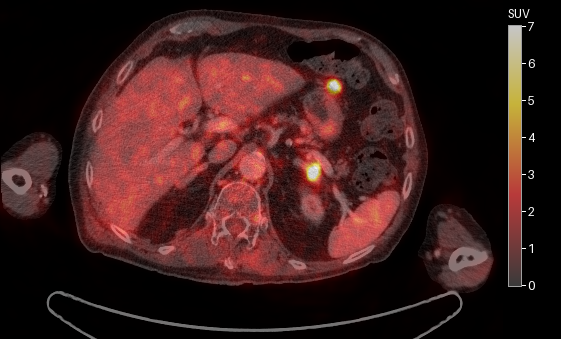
FDG PET/CT, transverse slice; PET fused with CT.
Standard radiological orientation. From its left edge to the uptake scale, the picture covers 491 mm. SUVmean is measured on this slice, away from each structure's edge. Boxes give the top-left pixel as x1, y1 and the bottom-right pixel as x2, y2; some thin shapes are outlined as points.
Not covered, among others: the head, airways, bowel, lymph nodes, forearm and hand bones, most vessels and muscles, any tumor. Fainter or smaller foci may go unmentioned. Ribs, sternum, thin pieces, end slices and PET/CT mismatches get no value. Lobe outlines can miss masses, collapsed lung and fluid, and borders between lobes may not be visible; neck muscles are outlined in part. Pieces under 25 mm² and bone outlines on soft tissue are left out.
The slice passes through the abdomen.
On this slice:
- Left adrenal gland: x1=292 y1=158 x2=314 y2=178; overlapped by the focus
- Right adrenal gland: x1=180 y1=163 x2=208 y2=186
- Left kidney: x1=301 y1=192 x2=322 y2=222
- Liver: x1=94 y1=52 x2=305 y2=229; SUVmean about 2.0
- Pancreas: outline 277,115 294,116 305,121 313,132 311,140 306,140 306,135 296,123 275,122 and x1=335 y1=163 x2=350 y2=174
- Spleen: x1=328 y1=190 x2=399 y2=257; SUVmean about 2.4
- Stomach: x1=303 y1=90 x2=344 y2=142; SUVmean about 1.4; in or next to it: peak over SUV 7, where the scale ends
- Aorta: x1=238 y1=153 x2=265 y2=178; SUVmean about 2.3
- Inferior vena cava: x1=208 y1=139 x2=236 y2=162; SUVmean about 1.7
- Portal and splenic vein: outline 218,116 230,119 233,128 222,132 189,132 179,145 164,151 167,144 181,134 180,130 191,130 197,124 and x1=311 y1=152 x2=334 y2=177 and x1=335 y1=190 x2=350 y2=212
- Left deep back muscles: x1=238 y1=243 x2=288 y2=272; SUVmean about 1.8
- Right deep back muscles: x1=171 y1=235 x2=225 y2=263; SUVmean about 1.2
- Left humerus: x1=449 y1=247 x2=487 y2=271; SUVmean about 0.4
- Right humerus: x1=2 y1=168 x2=31 y2=194; SUVmean about 0.5
- Vertebrae (parts of two levels): x1=211 y1=181 x2=260 y2=248 and x1=224 y1=258 x2=233 y2=268; SUVmean about 1.7
- Right ribs: x1=117 y1=62 x2=132 y2=82 and x1=93 y1=111 x2=102 y2=130 and x1=86 y1=163 x2=92 y2=185 and x1=206 y1=213 x2=210 y2=219 and x1=112 y1=225 x2=129 y2=241 and x1=159 y1=246 x2=172 y2=252
- Left ribs: x1=406 y1=128 x2=413 y2=146 and x1=403 y1=173 x2=410 y2=196 and x1=261 y1=218 x2=266 y2=229 and x1=344 y1=246 x2=372 y2=262 and x1=290 y1=260 x2=305 y2=268
There is a focus of increased uptake over the left adrenal gland (peak over SUV 7, where the scale ends), at x1=306 y1=162 x2=320 y2=180.